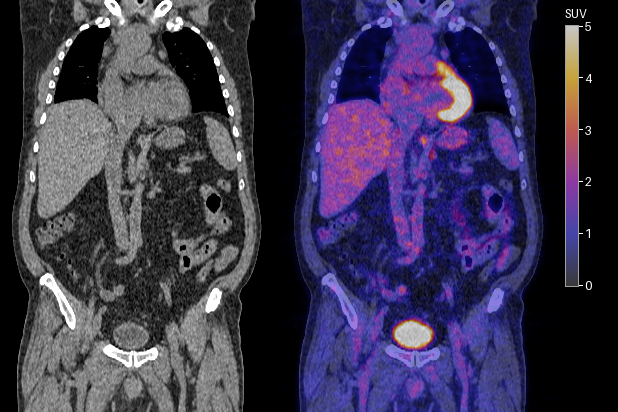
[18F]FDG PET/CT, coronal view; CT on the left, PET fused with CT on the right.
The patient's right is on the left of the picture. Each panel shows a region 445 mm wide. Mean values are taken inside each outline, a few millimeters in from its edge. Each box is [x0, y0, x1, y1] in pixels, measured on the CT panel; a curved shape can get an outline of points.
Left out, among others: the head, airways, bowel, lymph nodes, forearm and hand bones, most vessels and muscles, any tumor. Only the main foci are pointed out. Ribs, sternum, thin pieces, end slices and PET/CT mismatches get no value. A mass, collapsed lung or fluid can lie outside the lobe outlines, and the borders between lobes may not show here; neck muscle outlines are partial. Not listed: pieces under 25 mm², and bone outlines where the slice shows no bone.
The plane lies in the middle of the trunk.
On this slice:
Bladder: [113, 322, 148, 349]; peak above the display maximum of SUV 5
Liver: [37, 99, 115, 218]; mean SUV 2.0
Lower lobe of the left lung: [193, 105, 227, 117]
Middle lobe of the right lung: [54, 71, 97, 102]; mean SUV 0.5, well below the liver
Upper lobe of the left lung: [163, 28, 223, 109]; mean SUV 0.5, well below the liver
Upper lobe of the right lung: [61, 26, 109, 72]; mean SUV 0.5, well below the liver
Pancreas: [179, 167, 190, 173]
Spleen: [203, 116, 235, 169]; mean SUV 1.4, below the liver
Stomach with its contents: [155, 127, 184, 147]; mean SUV 1.8, similar to the liver
Left lobe of the thyroid: [138, 7, 146, 14]
Right lobe of the thyroid: [130, 4, 137, 12] and [123, 0, 126, 3]
Heart muscle: [157, 79, 188, 121]; above the display maximum of SUV 5
Left atrium: [129, 82, 161, 115]; mean SUV 1.5, below the liver
Right atrium: [104, 81, 136, 121]; mean SUV 1.5, below the liver
Left ventricle: [155, 86, 178, 115]; mean SUV 3.8, above the liver
Aorta: [116, 32, 150, 72] and [129, 180, 143, 242] and [137, 169, 140, 175]; mean SUV 1.6, below the liver
Left iliac artery: [159, 281, 170, 306]
Left external iliac or femoral artery: [170, 318, 176, 332]
Left common iliac artery: [137, 242, 141, 246]
Right iliac artery: [114, 243, 136, 263]; mean SUV 1.7, similar to the liver
Right external iliac artery: [99, 305, 105, 312]
Left external iliac or femoral vein: [165, 324, 179, 364]; mean SUV 1.4, below the liver
Right external iliac or femoral vein: [93, 313, 101, 332]; mean SUV 1.3, below the liver
IVC: [104, 120, 137, 248]; mean SUV 1.6, below the liver
Portal or splenic vein: [189, 155, 204, 160] and [179, 161, 184, 166]
Pulmonary artery: [132, 54, 156, 74]; mean SUV 1.7, similar to the liver
Right gluteus medius: [38, 302, 46, 319]
Right gluteus minimus: [46, 290, 59, 325]; mean SUV 0.7
Left iliopsoas muscle: [177, 290, 207, 360]; mean SUV 0.9
Right iliopsoas muscle: [60, 287, 93, 370]; mean SUV 1.0
Left pubis: [134, 346, 157, 366]; mean SUV 1.1
Left iliac bone: [205, 287, 221, 312]; mean SUV 1.1
Right iliac bone: outline 47,272 51,273 56,286 72,309 74,316 73,329 69,327 65,316 62,314 57,296 53,290 46,286 44,282 42,284 40,282 41,275; mean SUV 1.1
Right pubis: [100, 345, 131, 366]; mean SUV 1.3
Left clavicle: [152, 0, 170, 21]; mean SUV 0.8
Right clavicle: [105, 0, 123, 23]; mean SUV 0.9
Right ribs: [96, 17, 108, 27] and [80, 24, 87, 31] and [66, 39, 70, 46] and [59, 52, 62, 59] and [54, 67, 58, 74] and [49, 81, 54, 87] and [46, 94, 50, 104] and [41, 114, 44, 123] and [34, 142, 37, 151] and [30, 170, 33, 181]
Left ribs: [167, 19, 182, 31] and [191, 28, 198, 33] and [207, 41, 211, 50] and [214, 58, 218, 65] and [219, 75, 223, 81] and [223, 90, 227, 96] and [227, 105, 232, 115] and [233, 127, 237, 136] and [237, 150, 239, 160] and [240, 180, 243, 188]
There is a focus of increased uptake in the chest, left of the midline, next to the pulmonary artery (SUV up to 4.8 here), at [154, 62, 171, 74].